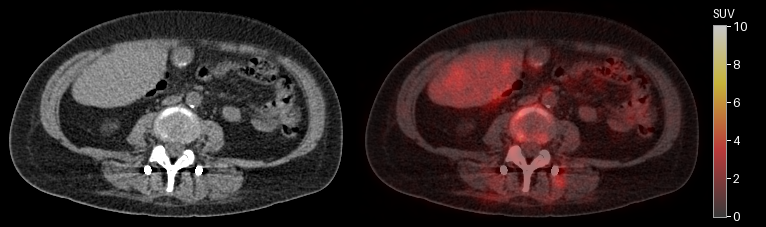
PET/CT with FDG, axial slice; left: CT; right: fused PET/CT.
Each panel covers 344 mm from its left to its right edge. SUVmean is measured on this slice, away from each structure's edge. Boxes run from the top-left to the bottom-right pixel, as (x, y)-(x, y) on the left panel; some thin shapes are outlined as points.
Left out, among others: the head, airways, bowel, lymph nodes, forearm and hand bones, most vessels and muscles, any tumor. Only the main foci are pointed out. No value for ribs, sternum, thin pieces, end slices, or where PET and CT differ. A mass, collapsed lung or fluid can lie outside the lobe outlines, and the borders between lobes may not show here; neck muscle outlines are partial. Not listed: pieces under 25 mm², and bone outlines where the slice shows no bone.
The slice passes through the abdomen.
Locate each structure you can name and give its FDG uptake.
On this slice:
- Right kidney: (109, 123)-(116, 129)
- Liver: (72, 43)-(167, 107); SUVmean 2.1
- Aorta: (185, 91)-(201, 105)
- Inferior vena cava: (165, 97)-(178, 104)
- Left deep back muscles: (179, 167)-(238, 201); SUVmean 1.3
- Right deep back muscles: (105, 162)-(164, 196); SUVmean 1.3
- Left psoas: (202, 120)-(222, 150); SUVmean 1.1
- Right psoas: (128, 114)-(152, 145); SUVmean 0.8
- Vertebrae (parts of two levels): (163, 108)-(178, 113) and (149, 145)-(164, 161) and (185, 150)-(193, 164) and outline (162, 153) (171, 165) (175, 165) (182, 156) (187, 159) (187, 166) (180, 167) (173, 174) (172, 190) (166, 190) (168, 170) (157, 161) (157, 157)